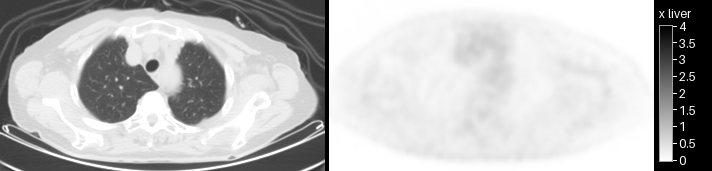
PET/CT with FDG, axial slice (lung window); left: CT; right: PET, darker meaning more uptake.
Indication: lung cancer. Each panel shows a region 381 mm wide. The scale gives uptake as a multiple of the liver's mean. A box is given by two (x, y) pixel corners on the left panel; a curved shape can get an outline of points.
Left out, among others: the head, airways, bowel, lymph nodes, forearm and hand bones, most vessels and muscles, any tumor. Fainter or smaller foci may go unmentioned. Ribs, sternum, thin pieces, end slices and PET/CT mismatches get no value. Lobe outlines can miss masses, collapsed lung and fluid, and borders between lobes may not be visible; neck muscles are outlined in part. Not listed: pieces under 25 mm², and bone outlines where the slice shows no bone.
The slice passes through the chest.
The left upper lobe is at (167, 42)-(225, 124), mean uptake 0.2 times the liver's. Right upper lobe (78, 36)-(157, 123): mean uptake 0.2 times the liver's. Left deep back muscles (155, 130)-(178, 144): mean uptake 0.3 times the liver's. Right deep back muscles, (124, 129)-(147, 144), mean uptake 0.3 times the liver's. The left scapula is at outline (260, 91) (267, 95) (269, 103) (255, 112) (243, 144) (234, 146) (241, 130) (239, 126) (209, 133) (220, 124) (235, 118) (254, 94), mean uptake 0.3 times the liver's. Right scapula, outline (44, 98) (56, 99) (64, 117) (70, 123) (99, 134) (102, 142) (93, 141) (82, 147) (74, 145) (74, 131) (53, 107) (43, 102), mean uptake 0.3 times the liver's. The sternum is at (131, 20)-(180, 38). Vertebrae (parts of two levels) at (143, 92)-(164, 111) and outline (144, 107) (150, 111) (161, 112) (161, 117) (177, 132) (152, 128) (159, 119) (155, 112) (150, 112) (145, 117) (148, 129) (138, 127) (128, 131) (127, 127) (142, 117). The right ribs are at (78, 49)-(90, 67) and (71, 85)-(78, 104) and (125, 106)-(141, 125) and (86, 119)-(115, 129). Left ribs at (225, 64)-(233, 85) and (222, 99)-(231, 115) and outline (167, 109) (174, 120) (185, 126) (194, 127) (197, 130) (180, 132) (177, 126) (164, 116) (163, 113).